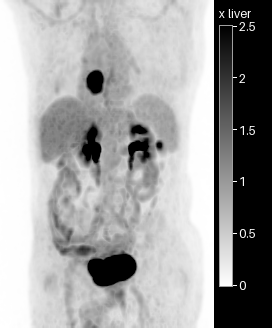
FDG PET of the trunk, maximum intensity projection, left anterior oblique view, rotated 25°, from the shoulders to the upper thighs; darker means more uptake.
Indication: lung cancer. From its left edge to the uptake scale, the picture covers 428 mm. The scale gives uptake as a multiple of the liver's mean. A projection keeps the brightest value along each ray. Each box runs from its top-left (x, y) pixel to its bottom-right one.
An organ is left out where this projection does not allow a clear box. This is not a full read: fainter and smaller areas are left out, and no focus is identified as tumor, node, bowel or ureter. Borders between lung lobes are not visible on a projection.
The spleen is at (128, 94) to (178, 155), projected value about 0.8 x the liver's mean. The liver is at (38, 95) to (136, 163), projected value about 1.1 x the liver's mean. The left kidney is at (124, 119) to (158, 168), peak over 2.5 x liver, where the scale ends. Right kidney, (74, 119) to (103, 168), peak over 2.5 x liver, where the scale ends. Urinary bladder (85, 252) to (138, 288): peak over 2.5 x liver, where the scale ends.
Focal uptake in the right lung field, in or next to the right lower lobe, at (85, 69) to (105, 95): peak over 2.5 x liver, where the scale ends.
Further areas of uptake project over the abdomen or pelvis at (155, 142) to (162, 148); peak over 2.5 x liver, where the scale ends.